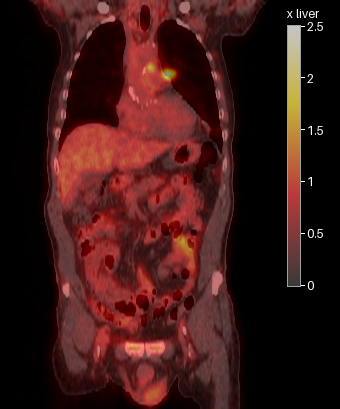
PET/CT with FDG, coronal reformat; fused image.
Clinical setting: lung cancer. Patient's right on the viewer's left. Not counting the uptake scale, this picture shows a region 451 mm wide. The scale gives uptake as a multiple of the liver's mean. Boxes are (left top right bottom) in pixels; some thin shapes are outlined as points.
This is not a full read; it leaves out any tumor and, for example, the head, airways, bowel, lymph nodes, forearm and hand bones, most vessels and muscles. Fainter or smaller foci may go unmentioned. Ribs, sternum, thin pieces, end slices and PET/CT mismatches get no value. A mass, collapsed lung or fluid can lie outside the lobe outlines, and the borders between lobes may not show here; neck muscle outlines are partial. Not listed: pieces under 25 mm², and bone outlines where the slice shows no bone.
The plane lies in the front part of the trunk.
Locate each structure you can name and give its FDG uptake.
[{"structure": "gallbladder", "location": "(81 175 104 189)", "uptake": "about 0.6 x liver"}, {"structure": "liver", "location": "(58 125 173 211)", "uptake": "mean uptake on this slice 1.0 times the whole liver's mean"}, {"structure": "lower lobe of the left lung", "location": "(217 140 222 149)"}, {"structure": "lower lobe of the right lung", "location": "outline 77,112 90,112 91,116 102,116 109,124 103,124 102,121 84,121 83,124 74,124 63,137 59,149 59,137 66,121 66,116 76,116"}, {"structure": "middle lobe of the right lung", "location": "(67 84 120 124)", "uptake": "about 0.2 x liver"}, {"structure": "upper lobe of the left lung", "location": "(157 22 222 143)", "uptake": "about 0.2 x liver"}, {"structure": "upper lobe of the right lung", "location": "(70 22 125 86)", "uptake": "about 0.2 x liver"}, {"structure": "pancreas", "location": "outline 152,175 155,178 160,178 163,183 160,183 155,189 147,189 143,196 130,196 128,205 125,205 127,187 139,184 140,181 145,181 146,178 151,178", "uptake": "about 0.6 x liver"}, {"structure": "stomach with its contents", "location": "(163 140 200 168) and (122 175 132 183) and (143 169 149 171)", "uptake": "about 0.5 x liver"}, {"structure": "left lobe of the thyroid", "location": "(151 9 154 15)"}, {"structure": "right lobe of the thyroid", "location": "(135 0 140 15)"}, {"structure": "heart muscle", "location": "outline 160,94 177,94 178,97 183,97 192,106 195,112 195,127 189,136 185,136 184,139 164,139 163,136 157,136 154,133 150,127 146,112 153,116 156,124 167,134 184,134 190,124 190,116 185,106 181,102 177,102 176,99 163,99 161,102 160,99 157,99", "uptake": "about 0.5 x liver"}, {"structure": "right atrium", "location": "(115 94 142 130)", "uptake": "about 0.8 x liver"}, {"structure": "left ventricle", "location": "(147 100 189 133)", "uptake": "about 0.7 x liver"}, {"structure": "right ventricle", "location": "(133 112 156 139)", "uptake": "about 0.8 x liver"}, {"structure": "aorta", "location": "(127 44 156 102)", "uptake": "about 0.8 x liver"}, {"structure": "left external iliac or femoral artery", "location": "(179 322 186 333)"}, {"structure": "left femoral artery", "location": "(188 343 193 355)"}, {"structure": "right external iliac or femoral artery", "location": "outline 101,328 105,328 105,330 101,339 99,340 99,352 95,361 93,355 94,347 97,334"}, {"structure": "left external iliac or femoral vein", "location": "(179 331 187 352)"}, {"structure": "right femoral vein", "location": "(100 334 107 355)"}, {"structure": "pulmonary artery", "location": "(144 69 162 86)", "uptake": "about 0.9 x liver"}, {"structure": "left iliopsoas muscle", "location": "(188 284 212 352)", "uptake": "about 0.3 x liver"}, {"structure": "right iliopsoas muscle", "location": "(73 303 96 352)", "uptake": "about 0.5 x liver"}, {"structure": "left pubis", "location": "(146 340 164 355)", "uptake": "about 1.1 x liver"}, {"structure": "left iliac bone", "location": "(212 272 222 292)"}, {"structure": "right pubis", "location": "(125 343 143 355)", "uptake": "about 1.1 x liver"}, {"structure": "right iliac bone", "location": "(63 284 68 296)"}, {"structure": "left clavicle", "location": "(180 3 189 11)"}, {"structure": "right clavicle", "location": "(98 3 107 11)"}, {"structure": "right ribs", "location": "(102 16 113 24) and (86 31 91 40) and (75 53 79 58) and (67 72 71 77) and (63 91 66 99) and (61 109 65 118) and (56 128 59 139) and (54 159 58 174)"}, {"structure": "left ribs", "location": "(177 19 187 27) and (196 34 200 43) and (206 53 211 58) and (212 72 216 80) and (215 91 219 99) and (219 109 222 118) and (222 131 226 139) and (223 159 226 171)"}]
There is a focus of increased uptake in the left lung field, in or next to the upper lobe of the left lung (peak above the display maximum of 2.5 x liver), at (163 69 175 80). A focus of increased uptake lies in the chest, near the midline, next to the aorta and the pulmonary artery, at (149 66 153 68); up to 1.8 x liver.